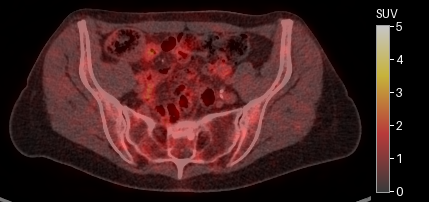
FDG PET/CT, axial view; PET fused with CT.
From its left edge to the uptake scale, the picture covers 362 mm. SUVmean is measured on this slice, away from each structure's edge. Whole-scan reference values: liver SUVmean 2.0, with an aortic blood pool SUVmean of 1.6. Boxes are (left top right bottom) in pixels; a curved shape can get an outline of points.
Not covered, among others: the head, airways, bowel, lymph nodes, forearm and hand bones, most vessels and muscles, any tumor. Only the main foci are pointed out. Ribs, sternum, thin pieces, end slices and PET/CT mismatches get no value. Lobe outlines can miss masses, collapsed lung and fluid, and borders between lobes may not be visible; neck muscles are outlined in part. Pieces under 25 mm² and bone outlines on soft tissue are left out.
Pelvis.
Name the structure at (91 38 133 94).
Right iliopsoas, SUVmean 0.6.
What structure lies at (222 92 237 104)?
Left iliac vein.
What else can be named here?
Right deep back muscles: (147 163 175 176); SUVmean 0.8
Right gluteus maximus: outline 50,105 61,109 76,125 106,143 129,167 116,164 57,130 50,119; SUVmean 0.5
Left gluteus minimus: outline 295,29 304,38 303,65 295,84 275,99 276,92 291,74 291,34; SUVmean 0.6
Left gluteus maximus: outline 307,112 312,112 312,122 301,136 244,164 261,143; SUVmean 0.6
Right ilium: outline 81,20 84,20 89,37 93,76 124,108 121,112 126,123 124,145 132,162 125,161 108,141 99,103 79,74 81,37 77,22; SUVmean 1.1
Right gluteus medius: outline 57,38 64,38 66,42 64,74 67,81 100,118 100,133 94,133 72,114 50,104 45,96 45,66 48,52; SUVmean 0.7
Right iliac vein: (134 83 143 93)
Right iliac artery: (136 75 143 84)
Sacrum: (124 109 240 174); SUVmean 1.1
Left ilium: outline 282,20 292,20 289,77 266,103 260,131 252,147 243,158 228,165 238,148 241,109 250,100 260,97 278,74; SUVmean 1.2
Left gluteus medius: outline 305,42 315,46 320,62 317,96 282,121 269,136 261,137 262,125 271,106 294,89 304,73; SUVmean 0.6
Left iliopsoas: (230 31 281 99); SUVmean 0.7
Right gluteus minimus: outline 71,31 76,34 76,68 93,102 77,90 67,71 65,46; SUVmean 0.6
Left deep back muscles: (185 166 207 176)